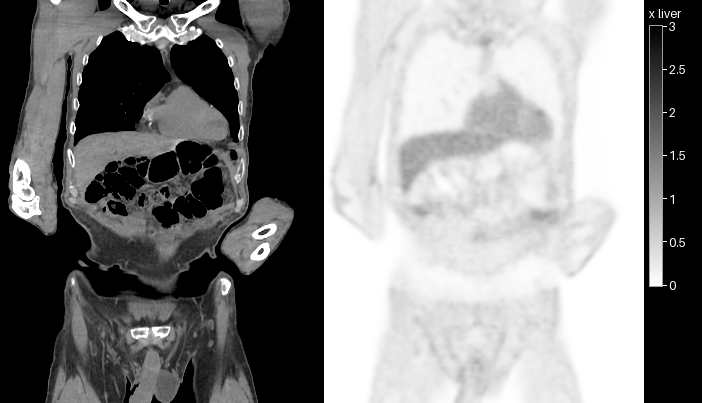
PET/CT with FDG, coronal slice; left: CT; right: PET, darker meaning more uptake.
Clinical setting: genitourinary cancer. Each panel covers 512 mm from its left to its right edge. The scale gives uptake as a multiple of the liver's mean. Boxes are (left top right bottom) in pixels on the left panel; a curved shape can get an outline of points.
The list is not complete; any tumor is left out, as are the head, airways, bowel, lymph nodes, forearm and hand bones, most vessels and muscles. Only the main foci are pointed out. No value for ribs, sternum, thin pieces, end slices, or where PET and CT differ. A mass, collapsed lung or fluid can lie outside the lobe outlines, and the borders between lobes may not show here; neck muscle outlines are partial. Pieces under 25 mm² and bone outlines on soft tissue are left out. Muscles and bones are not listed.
The plane lies in the front part of the trunk.
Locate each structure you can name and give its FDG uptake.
Liver, (74 132 178 197), mean uptake on this slice 1.0 times the whole liver's mean. Right lower lobe: (74 141 77 144). Right middle lobe, (74 86 156 141), mean uptake 0.1 times the liver's. Left upper lobe, (169 38 237 140), mean uptake 0.1 times the liver's. Right upper lobe, (81 34 169 91), mean uptake 0.1 times the liver's. Stomach, (147 154 179 184), mean uptake 0.2 times the liver's. The myocardium is at (197 107 227 140). Right atrium (142 94 157 116): mean uptake 0.8 times the liver's. Left ventricle (205 117 223 137): mean uptake 0.9 times the liver's. Right ventricle (153 84 210 140): mean uptake 0.9 times the liver's.